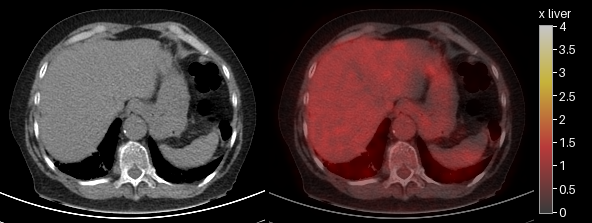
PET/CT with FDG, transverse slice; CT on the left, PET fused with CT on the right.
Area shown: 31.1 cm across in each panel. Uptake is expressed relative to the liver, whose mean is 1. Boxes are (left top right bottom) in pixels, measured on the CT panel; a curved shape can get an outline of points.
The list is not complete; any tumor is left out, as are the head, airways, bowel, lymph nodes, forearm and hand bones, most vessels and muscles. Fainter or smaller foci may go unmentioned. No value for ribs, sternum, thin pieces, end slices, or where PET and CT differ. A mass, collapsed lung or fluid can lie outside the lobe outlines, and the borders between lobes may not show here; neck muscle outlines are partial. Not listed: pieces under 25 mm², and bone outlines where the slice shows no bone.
Lower chest and upper abdomen.
The liver is at (40 38 171 160), here 1.0 times the whole liver's mean. Lower lobe of the left lung: outline 149,138 151,138 156,145 154,146 160,161 168,168 164,173 160,173 155,166 149,145. Lower lobe of the right lung at (99 119 120 154) and (68 158 97 178) and (107 156 112 167) and (59 165 65 171). Spleen (159 132 219 167): about 0.8 x liver. Stomach with its contents, (145 65 189 139), about 0.8 x liver. Aorta (123 115 146 139): about 0.9 x liver. IVC at (111 108 117 114). Left paraspinal muscles, (139 185 187 198), about 0.3 x liver. Right paraspinal muscles (84 185 131 198): about 0.4 x liver. Vertebra, (114 142 154 187), about 0.7 x liver. Right ribs at (39 64 46 77) and (35 93 38 104) and (34 123 37 137) and (45 158 54 169) and (79 179 107 184). Left ribs: (223 67 229 78) and (232 95 236 106) and (231 131 235 146) and (150 169 168 183) and (199 173 214 186).